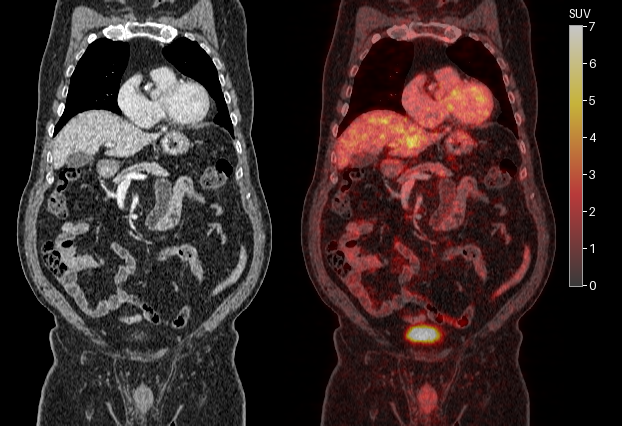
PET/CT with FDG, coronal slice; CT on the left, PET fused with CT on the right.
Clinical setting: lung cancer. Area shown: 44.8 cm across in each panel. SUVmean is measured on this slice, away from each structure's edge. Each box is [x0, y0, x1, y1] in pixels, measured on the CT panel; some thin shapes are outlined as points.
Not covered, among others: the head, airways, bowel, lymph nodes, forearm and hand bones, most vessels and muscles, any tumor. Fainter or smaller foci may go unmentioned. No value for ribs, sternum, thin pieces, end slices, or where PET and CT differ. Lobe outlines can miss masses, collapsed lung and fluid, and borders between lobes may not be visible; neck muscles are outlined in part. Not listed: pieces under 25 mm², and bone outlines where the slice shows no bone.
The plane lies in the front part of the trunk.
The gallbladder is at [65, 150, 93, 168], mean SUV 1.4, below the liver. Liver [52, 111, 159, 168]: mean SUV 2.8 away from the focus. The lower lobe of the left lung is at [229, 129, 233, 134]. Lower lobe of the right lung: [53, 126, 60, 134]. Middle lobe of the right lung, [56, 81, 119, 125], mean SUV 0.5, well below the liver. Upper lobe of the left lung outline 181,38 195,41 210,58 217,73 217,80 226,105 229,121 231,122 231,128 223,127 213,121 218,113 218,107 215,99 211,97 204,84 183,74 164,55 163,49 171,45 176,39: mean SUV 0.4, well below the liver. The upper lobe of the right lung is at [70, 39, 127, 83], mean SUV 0.5, well below the liver. Pancreas [114, 161, 168, 183]: mean SUV 1.8, below the liver. Stomach with its contents [161, 131, 189, 155] and [105, 161, 116, 170]: mean SUV 1.9, below the liver. Heart muscle, [159, 81, 209, 125], mean SUV 2.6, similar to the liver. Right atrium, [117, 79, 151, 127], mean SUV 2.2, below the liver. Left ventricle, [171, 86, 203, 119], mean SUV 2.9, similar to the liver. The right ventricle is at [147, 96, 160, 123], mean SUV 2.5, similar to the liver. Aorta: [145, 84, 154, 95]. Portal or splenic vein: [123, 173, 147, 181] and [105, 143, 113, 145]. Right ventricular outflow tract where it becomes the main pulmonary artery [150, 68, 175, 93]: mean SUV 2.3, below the liver. Sternum: [122, 23, 162, 40]. Right ribs: [103, 26, 115, 38] and [87, 34, 95, 42] and [76, 51, 83, 59] and [66, 66, 74, 74] and [62, 86, 67, 97] and [57, 103, 63, 115] and [48, 126, 53, 134] and [47, 152, 51, 160] and [46, 173, 52, 181]. Left ribs at [168, 26, 176, 40] and [185, 34, 194, 40] and [201, 43, 209, 52] and [213, 58, 220, 67] and [218, 75, 224, 85] and [224, 92, 229, 102] and [230, 113, 236, 125] and [236, 141, 240, 151] and [236, 167, 242, 177] and [246, 193, 248, 196].
A focus of increased uptake lies in the liver, at [122, 135, 132, 145]; SUV up to 5.4 here.
There is also increased uptake at [123, 327, 154, 341] (peak above the display maximum of SUV 7).